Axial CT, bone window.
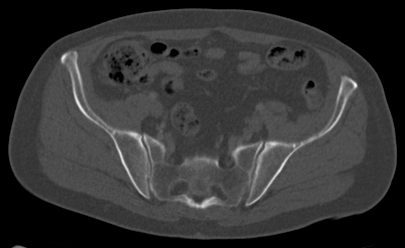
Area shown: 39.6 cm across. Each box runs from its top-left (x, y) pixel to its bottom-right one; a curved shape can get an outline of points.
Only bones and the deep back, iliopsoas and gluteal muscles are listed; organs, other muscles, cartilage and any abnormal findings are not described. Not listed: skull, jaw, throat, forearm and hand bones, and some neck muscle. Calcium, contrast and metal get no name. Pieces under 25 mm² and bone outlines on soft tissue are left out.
The slice passes through the pelvis.
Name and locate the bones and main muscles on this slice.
Structures:
- Left iliac bone: outline (344, 74) (355, 81) (357, 87) (346, 101) (337, 123) (321, 137) (296, 149) (263, 195) (254, 203) (245, 204) (250, 195) (256, 159) (265, 142) (300, 141) (320, 130) (335, 112) (339, 84)
- Right iliac bone: outline (70, 50) (77, 51) (84, 95) (92, 109) (110, 124) (141, 134) (149, 162) (148, 197) (144, 197) (128, 177) (110, 134) (88, 120) (76, 104) (72, 78) (61, 63) (62, 54)
- Sacrum: (144, 138) to (260, 209)
- Left paraspinal muscles: (209, 208) to (229, 221)
- Right paraspinal muscles: (161, 201) to (192, 218)
- Left gluteus maximus: outline (342, 174) (349, 176) (351, 183) (335, 197) (281, 210) (263, 220) (245, 220) (250, 211) (281, 191) (305, 187)
- Right gluteus maximus: outline (41, 150) (101, 174) (137, 193) (154, 208) (155, 215) (141, 214) (114, 201) (59, 183) (41, 166)
- Left gluteus medius: outline (356, 99) (363, 102) (366, 113) (363, 146) (357, 160) (338, 169) (321, 170) (276, 186) (282, 171) (299, 154) (318, 147) (341, 129)
- Right gluteus medius: (41, 79) to (121, 173)
- Right gluteus minimus: outline (62, 71) (69, 81) (75, 106) (104, 134) (104, 140) (76, 123) (68, 113) (62, 100)
- Left iliopsoas muscle: (259, 84) to (337, 140)
- Right iliopsoas muscle: (84, 78) to (149, 127)